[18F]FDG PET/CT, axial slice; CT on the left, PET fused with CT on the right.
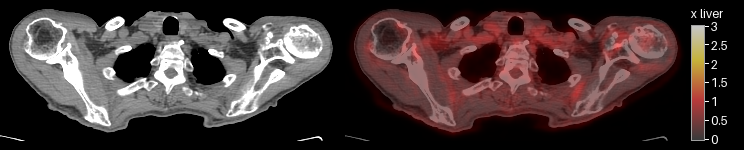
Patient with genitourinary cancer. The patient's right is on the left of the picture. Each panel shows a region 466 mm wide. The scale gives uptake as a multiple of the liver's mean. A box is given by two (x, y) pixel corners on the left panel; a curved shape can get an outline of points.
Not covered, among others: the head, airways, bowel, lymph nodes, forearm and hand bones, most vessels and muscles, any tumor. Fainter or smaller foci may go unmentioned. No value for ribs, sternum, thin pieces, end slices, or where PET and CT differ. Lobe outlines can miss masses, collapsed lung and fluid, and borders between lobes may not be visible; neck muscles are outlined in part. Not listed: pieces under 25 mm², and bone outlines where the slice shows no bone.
Level of the thoracic inlet.
The left upper lobe is at (195, 56)-(219, 80). The right upper lobe is at (118, 46)-(152, 75), mean uptake 0.2 times the liver's. Left thyroid lobe at (179, 21)-(186, 34). Right thyroid lobe: (155, 18)-(163, 32). The left deep back muscles are at (170, 86)-(189, 104), mean uptake 0.4 times the liver's. Right deep back muscles, (141, 85)-(164, 104), mean uptake 0.5 times the liver's. Left clavicle, (223, 18)-(244, 31), mean uptake 0.2 times the liver's. Right clavicle (105, 17)-(123, 30): mean uptake 0.3 times the liver's. The left humerus is at (283, 24)-(321, 59), mean uptake 0.4 times the liver's. Right humerus, (25, 18)-(65, 59), mean uptake 0.3 times the liver's. The left scapula is at outline (264, 26) (270, 29) (273, 42) (282, 40) (294, 61) (290, 63) (281, 58) (273, 59) (262, 71) (254, 89) (258, 90) (262, 87) (274, 68) (284, 72) (284, 75) (267, 86) (256, 99) (253, 110) (229, 115) (231, 103) (238, 99) (246, 81) (252, 80) (254, 68) (262, 61) (259, 42), mean uptake 0.4 times the liver's. The right scapula is at outline (67, 43) (70, 44) (70, 50) (79, 63) (84, 91) (91, 102) (96, 103) (94, 105) (106, 110) (108, 125) (90, 121) (85, 117) (87, 113) (85, 103) (64, 77) (62, 66) (58, 62) (46, 61) (60, 52), mean uptake 0.4 times the liver's. Vertebrae (parts of three levels), (159, 44)-(184, 59) and (154, 60)-(185, 93) and (145, 81)-(156, 89) and (182, 87)-(191, 95), mean uptake 0.6 times the liver's. Right ribs at (116, 45)-(130, 53) and (152, 57)-(158, 63) and (104, 67)-(113, 78) and (118, 79)-(145, 95). Left ribs: (209, 49)-(223, 56) and (185, 60)-(190, 67) and (224, 74)-(235, 86).